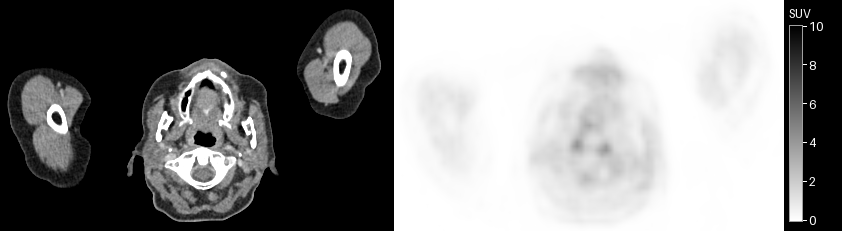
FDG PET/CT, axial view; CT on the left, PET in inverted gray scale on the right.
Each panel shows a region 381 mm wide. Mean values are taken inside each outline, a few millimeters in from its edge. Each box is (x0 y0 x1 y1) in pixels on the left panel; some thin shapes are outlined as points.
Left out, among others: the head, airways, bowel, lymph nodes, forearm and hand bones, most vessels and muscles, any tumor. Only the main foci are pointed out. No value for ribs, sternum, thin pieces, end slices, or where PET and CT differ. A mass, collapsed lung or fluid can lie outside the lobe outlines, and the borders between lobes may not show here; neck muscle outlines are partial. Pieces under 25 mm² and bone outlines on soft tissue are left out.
Level of the upper cervical spine.
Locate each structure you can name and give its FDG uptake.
The left humerus is at (334 49 350 86), SUVmean 0.8. Right humerus, (47 104 67 133), SUVmean 0.5. Cervical vertebrae (parts of two levels) outline 199,148 235,159 235,164 212,187 194,187 181,174 165,167 185,152 and (197 154 207 164): SUVmean 1.7.
Focal uptake at the level of the upper neck, right of the midline, next to the spine, at (179 140 186 149): peak SUV 4.1 in this picture.